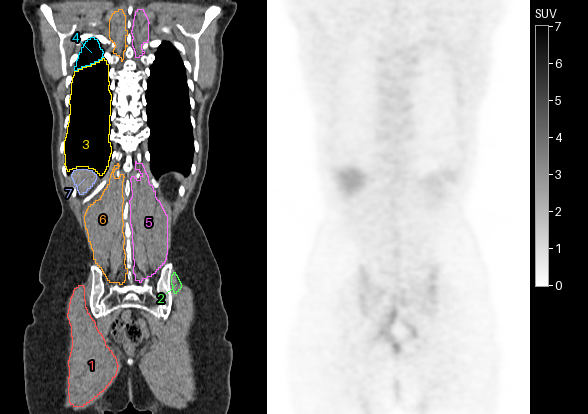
18F-FDG PET/CT, coronal reformat; CT on the left, PET in inverted gray scale on the right.
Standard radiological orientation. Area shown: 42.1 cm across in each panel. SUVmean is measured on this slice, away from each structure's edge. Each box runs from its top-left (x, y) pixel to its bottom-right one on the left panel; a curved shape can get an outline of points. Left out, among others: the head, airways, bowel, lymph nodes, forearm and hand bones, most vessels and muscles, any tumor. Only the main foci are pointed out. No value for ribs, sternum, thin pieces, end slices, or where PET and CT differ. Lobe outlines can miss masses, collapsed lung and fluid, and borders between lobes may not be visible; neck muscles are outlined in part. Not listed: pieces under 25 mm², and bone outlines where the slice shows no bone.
The plane lies in the back part of the trunk.
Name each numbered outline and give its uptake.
1: right gluteus maximus, SUVmean about 0.5
2: left gluteus medius
3: right lower lobe, SUVmean about 0.5, well below the liver
4: right upper lobe, SUVmean about 0.5, well below the liver
5: left deep back muscles, SUVmean about 0.7
6: right deep back muscles, SUVmean about 0.7
7: liver, SUVmean about 2.2
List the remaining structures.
Left lower lobe: (145, 45) to (193, 177); SUVmean about 0.5, well below the liver
Left upper lobe: (161, 43) to (169, 44)
Spleen: (174, 172) to (181, 179)
Left gluteus maximus: (140, 287) to (192, 406); SUVmean about 0.5
Right gluteus medius: (87, 277) to (90, 287)
Left ilium: (157, 264) to (170, 317); SUVmean about 1.3
Right ilium: (90, 266) to (103, 317); SUVmean about 1.3
Sacrum and coccyx: (100, 283) to (160, 316) and (128, 358) to (131, 364); SUVmean about 1.1
Left scapula: outline (211, 6) (216, 6) (219, 10) (197, 39) (198, 63) (195, 80) (193, 76) (195, 41) (192, 36) (184, 35) (179, 26) (184, 32) (196, 34) (200, 31) (205, 13); SUVmean about 0.7
Right scapula: outline (41, 6) (49, 7) (57, 32) (67, 34) (74, 26) (72, 33) (62, 39) (65, 60) (64, 74) (60, 37) (46, 20); SUVmean about 0.7
Vertebrae (parts of 16 levels): (128, 7) to (131, 14) and (128, 21) to (129, 27) and (128, 34) to (130, 42) and (111, 43) to (113, 48) and (143, 45) to (146, 48) and (125, 47) to (132, 57) and (111, 56) to (118, 63) and (140, 56) to (148, 65) and (123, 60) to (134, 70) and (112, 71) to (144, 85) and (115, 84) to (142, 100) and (116, 99) to (141, 115) and (113, 116) to (142, 132) and (113, 133) to (144, 151) and (116, 152) to (120, 160) and (137, 154) to (139, 160) and (123, 155) to (131, 169) and (117, 170) to (119, 175) and (137, 172) to (138, 177) and (125, 180) to (128, 194) and (123, 202) to (127, 216) and (125, 223) to (129, 235) and (126, 240) to (130, 252) and (128, 255) to (130, 267); SUVmean about 1.2
Right ribs: (76, 34) to (90, 44) and (96, 36) to (106, 42) and (104, 52) to (111, 63) and (70, 54) to (76, 66) and (109, 67) to (114, 91) and (66, 77) to (70, 87) and (112, 94) to (116, 104) and (65, 96) to (68, 106) and (111, 111) to (115, 121) and (64, 116) to (67, 128) and (110, 129) to (114, 139) and (60, 142) to (63, 151) and (112, 152) to (116, 158) and (62, 165) to (65, 175) and (83, 182) to (104, 201) and (71, 187) to (75, 196)
Left ribs: (163, 28) to (167, 33) and (150, 39) to (159, 46) and (175, 43) to (183, 53) and (148, 54) to (153, 63) and (184, 62) to (190, 72) and (145, 67) to (149, 76) and (142, 79) to (145, 89) and (187, 81) to (192, 91) and (142, 96) to (145, 104) and (190, 97) to (193, 108) and (142, 112) to (146, 121) and (190, 118) to (194, 128) and (143, 127) to (149, 138) and (194, 140) to (197, 151) and (145, 152) to (149, 160) and (191, 163) to (194, 173) and (152, 178) to (157, 186) and (180, 185) to (183, 194)